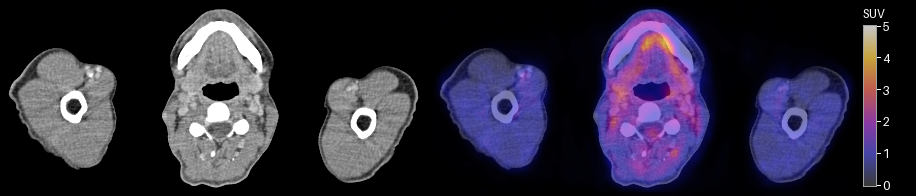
PET/CT with FDG, axial view; left: CT; right: fused PET/CT.
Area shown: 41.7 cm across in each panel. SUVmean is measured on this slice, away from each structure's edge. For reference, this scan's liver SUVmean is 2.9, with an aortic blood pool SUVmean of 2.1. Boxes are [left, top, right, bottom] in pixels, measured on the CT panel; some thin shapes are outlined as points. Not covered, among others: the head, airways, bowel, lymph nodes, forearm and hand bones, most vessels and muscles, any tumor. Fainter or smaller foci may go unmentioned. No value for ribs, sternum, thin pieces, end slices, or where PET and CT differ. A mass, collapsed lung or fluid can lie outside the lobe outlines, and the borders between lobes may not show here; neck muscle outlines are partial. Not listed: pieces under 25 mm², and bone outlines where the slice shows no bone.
Level of the middle cervical spine.
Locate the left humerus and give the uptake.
At [351, 108, 375, 139]; SUVmean about 0.6.
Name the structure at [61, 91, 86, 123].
Right humerus, SUVmean about 0.6.
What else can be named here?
Cervical vertebrae (parts of two levels): [208, 104, 228, 121] and [234, 119, 248, 133] and [189, 124, 203, 135]